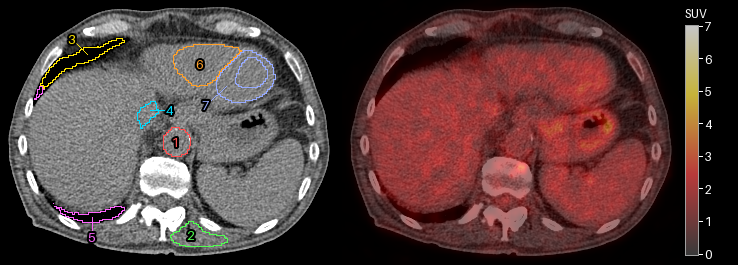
[18F]FDG PET/CT, axial view; CT on the left, PET fused with CT on the right.
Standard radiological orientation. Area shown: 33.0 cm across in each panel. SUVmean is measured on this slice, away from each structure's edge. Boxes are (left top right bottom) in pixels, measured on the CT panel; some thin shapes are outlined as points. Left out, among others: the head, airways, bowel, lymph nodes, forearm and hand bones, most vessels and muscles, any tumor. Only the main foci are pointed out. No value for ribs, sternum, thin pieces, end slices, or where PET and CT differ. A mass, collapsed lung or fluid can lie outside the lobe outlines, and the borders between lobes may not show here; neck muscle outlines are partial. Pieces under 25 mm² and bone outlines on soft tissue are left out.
Level of the lung bases and upper abdomen.
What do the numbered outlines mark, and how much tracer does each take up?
1: aorta, SUVmean 1.6
2: left deep back muscles, SUVmean 0.7
3: right middle lobe
4: inferior vena cava
5: right lower lobe
6: right ventricle, SUVmean 1.7
7: myocardium, SUVmean 2.1
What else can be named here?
Liver: (29 70 158 208); SUVmean 1.8
Spleen: (196 138 302 225); SUVmean 1.8
Stomach: (199 109 275 162); SUVmean 2.2
Left ventricle: (236 58 266 86); SUVmean 2.4
Right deep back muscles: (106 223 156 240); SUVmean 0.8
Vertebrae (parts of two levels): (140 157 189 177) and (140 181 185 197) and (143 209 184 239); SUVmean 1.1
Right ribs: (42 47 61 74) and (25 100 32 117) and (19 135 25 154) and (26 172 38 193) and (117 203 141 222) and (59 215 79 228)
Left ribs: (285 54 301 80) and (307 106 313 125) and (310 143 318 160) and (299 178 309 199) and (200 218 218 230) and (254 220 276 233)